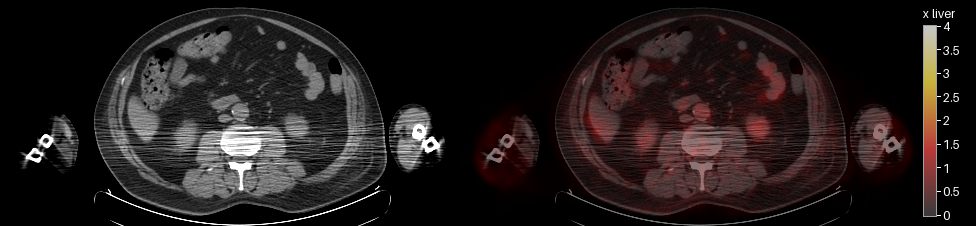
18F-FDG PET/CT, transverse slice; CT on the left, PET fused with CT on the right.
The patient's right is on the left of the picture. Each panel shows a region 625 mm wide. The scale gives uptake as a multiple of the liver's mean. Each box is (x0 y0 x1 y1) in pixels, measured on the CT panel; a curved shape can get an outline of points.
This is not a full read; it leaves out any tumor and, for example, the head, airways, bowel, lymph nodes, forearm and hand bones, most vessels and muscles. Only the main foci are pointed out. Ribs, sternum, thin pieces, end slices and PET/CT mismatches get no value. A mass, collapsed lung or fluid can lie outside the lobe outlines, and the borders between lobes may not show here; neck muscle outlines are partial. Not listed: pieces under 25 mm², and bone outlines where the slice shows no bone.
Abdomen.
Left kidney at (285 114 308 137). Right kidney: (176 123 196 150). Liver at (127 97 158 141). Aorta, (231 104 248 120), mean uptake 0.7 times the liver's. Inferior vena cava: (218 114 230 121). Left deep back muscles (245 167 290 195): mean uptake 0.3 times the liver's. Right deep back muscles (189 171 237 197): mean uptake 0.3 times the liver's. The left psoas is at (261 126 283 157), mean uptake 0.3 times the liver's. Right psoas (197 132 220 163): mean uptake 0.4 times the liver's. Vertebra: (221 132 259 155) and outline 230,163 249,163 250,165 249,168 245,168 242,171 242,189 239,189 239,172 237,169 232,168.